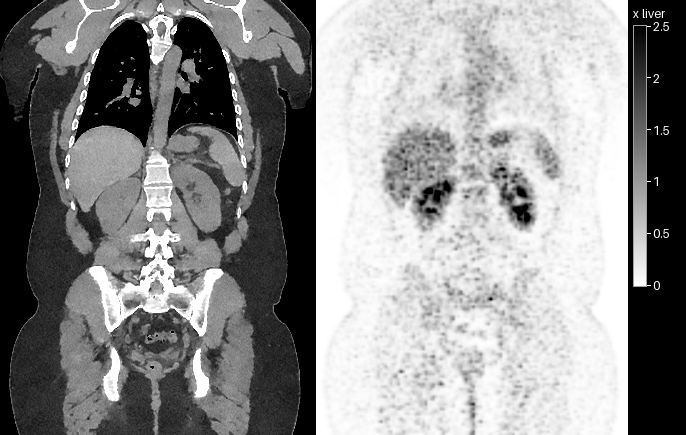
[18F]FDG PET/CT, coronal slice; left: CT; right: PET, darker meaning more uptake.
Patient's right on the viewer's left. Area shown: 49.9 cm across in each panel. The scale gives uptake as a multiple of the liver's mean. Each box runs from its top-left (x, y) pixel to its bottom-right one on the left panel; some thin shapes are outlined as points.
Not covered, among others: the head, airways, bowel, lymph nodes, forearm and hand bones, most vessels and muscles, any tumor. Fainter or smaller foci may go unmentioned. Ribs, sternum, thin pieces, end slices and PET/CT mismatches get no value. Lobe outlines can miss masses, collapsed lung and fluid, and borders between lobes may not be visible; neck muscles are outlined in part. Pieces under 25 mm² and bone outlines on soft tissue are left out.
The plane lies in the middle of the trunk.
The right adrenal gland is at (135, 169) to (139, 175). The left kidney is at (175, 162) to (221, 230), mean uptake 1.6 times the liver's. Right kidney, (95, 177) to (139, 229), mean uptake 1.7 times the liver's. Liver (69, 125) to (141, 210): mean uptake on this slice 1.1 times the whole liver's mean. Left lower lobe, (168, 84) to (237, 138), mean uptake 0.2 times the liver's. Right lower lobe (76, 57) to (151, 144): mean uptake 0.3 times the liver's. Right middle lobe at (94, 84) to (116, 93). The left upper lobe is at (174, 16) to (232, 101), mean uptake 0.2 times the liver's. Right upper lobe, (88, 20) to (148, 93), mean uptake 0.2 times the liver's. Spleen outline (194, 125) (209, 125) (223, 132) (234, 147) (239, 163) (242, 166) (242, 181) (240, 184) (231, 184) (226, 179) (222, 165) (208, 153) (208, 147) (212, 141) (211, 136) (189, 129): mean uptake 0.8 times the liver's. Stomach (169, 134) to (197, 150): mean uptake 1.2 times the liver's. Aorta, (154, 46) to (181, 146), mean uptake 0.8 times the liver's. Portal and splenic vein: (189, 157) to (196, 160). The pulmonary artery is at (183, 60) to (192, 69). Left deep back muscles, (164, 0) to (181, 15) and (176, 255) to (192, 265), mean uptake 0.3 times the liver's. The right deep back muscles are at (136, 0) to (156, 18) and (129, 255) to (139, 265), mean uptake 0.4 times the liver's. The left gluteus maximus is at (208, 326) to (251, 434), mean uptake 0.2 times the liver's. The right gluteus maximus is at (60, 320) to (103, 434), mean uptake 0.2 times the liver's. The left gluteus medius is at (209, 275) to (243, 344), mean uptake 0.2 times the liver's. Right gluteus medius (66, 270) to (101, 328): mean uptake 0.3 times the liver's. The left psoas is at (172, 192) to (191, 235), mean uptake 0.2 times the liver's. The right psoas is at (127, 196) to (143, 233), mean uptake 0.2 times the liver's. Left ilium outline (210, 267) (220, 267) (223, 271) (213, 282) (207, 297) (206, 326) (203, 334) (199, 334) (191, 323) (190, 317) (196, 294) (203, 289) (204, 276): mean uptake 0.6 times the liver's. Left hip bone, (193, 349) to (207, 398), mean uptake 0.4 times the liver's. Right ilium, (88, 265) to (120, 330), mean uptake 0.6 times the liver's. The right hip bone is at (103, 347) to (118, 400), mean uptake 0.4 times the liver's. The sacrum is at (118, 282) to (193, 319), mean uptake 0.6 times the liver's. Left scapula: outline (239, 0) (245, 0) (244, 1) (244, 3) (242, 5) (242, 20) (243, 21) (243, 24) (244, 25) (245, 28) (246, 29) (251, 31) (251, 36) (250, 36) (249, 37) (249, 39) (247, 41) (244, 40) (244, 39) (243, 38) (243, 22) (242, 21) (241, 21) (241, 20) (240, 19) (240, 17) (238, 15) (238, 12) (234, 9) (231, 8) (231, 7) (230, 6) (229, 6) (228, 5) (224, 5) (235, 5) (236, 4) (236, 2) (237, 2) and (204, 0) to (221, 4). Right scapula at outline (79, 0) (83, 0) (90, 9) (93, 7) (100, 9) (93, 9) (80, 22) (76, 31) (75, 45) (73, 49) (67, 51) (65, 49) (66, 42) (74, 38) (77, 24) (85, 14) (84, 7) and (103, 1) to (117, 8). Vertebrae (parts of 12 levels) (157, 1) to (163, 9) and (175, 9) to (179, 13) and (149, 14) to (172, 23) and (149, 22) to (171, 43) and (151, 42) to (168, 56) and (151, 56) to (160, 63) and (147, 155) to (165, 160) and (144, 162) to (170, 183) and (143, 185) to (171, 205) and (147, 207) to (169, 219) and outline (149, 227) (151, 227) (158, 239) (166, 229) (173, 234) (178, 234) (178, 239) (169, 239) (165, 244) (167, 245) (165, 255) (163, 247) (158, 240) (153, 247) (153, 254) (151, 255) (149, 255) (148, 238) (131, 240) (132, 235) (143, 234) and (144, 246) to (148, 255) and (168, 246) to (172, 255) and (146, 252) to (168, 273) and (140, 265) to (173, 284): mean uptake 0.7 times the liver's. Right ribs: (110, 14) to (133, 26) and (143, 24) to (148, 30) and (147, 40) to (149, 44) and (92, 49) to (98, 63) and (84, 72) to (89, 84) and (80, 90) to (85, 101) and (76, 105) to (81, 114) and (72, 119) to (76, 130) and (69, 136) to (73, 146) and (65, 155) to (68, 166) and (65, 179) to (68, 188) and (70, 201) to (74, 209). The left ribs are at (186, 11) to (211, 25) and (171, 26) to (176, 34) and (222, 50) to (228, 61) and (229, 74) to (234, 83) and (232, 89) to (236, 99) and (235, 104) to (240, 114) and (236, 119) to (240, 130) and (238, 135) to (242, 148) and (242, 156) to (245, 168) and (243, 181) to (246, 193) and (237, 207) to (240, 216).
Increased uptake in or close to the left kidney lies at (186, 194) to (196, 200), (196, 204) to (214, 223) and (200, 186) to (210, 196); brightest of these: peak above 2.5 times the liver's mean, the top of the scale. Increased uptake in or close to the right kidney lies at (102, 186) to (117, 205), (110, 207) to (120, 213) and (116, 180) to (134, 201); brightest of these: peak above 2.5 times the liver's mean, the top of the scale.